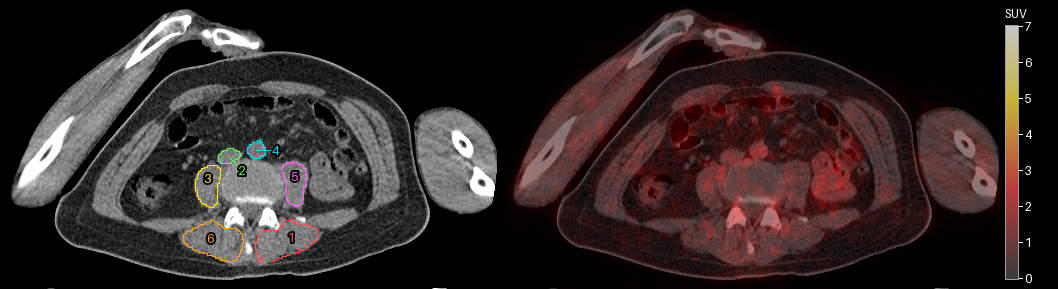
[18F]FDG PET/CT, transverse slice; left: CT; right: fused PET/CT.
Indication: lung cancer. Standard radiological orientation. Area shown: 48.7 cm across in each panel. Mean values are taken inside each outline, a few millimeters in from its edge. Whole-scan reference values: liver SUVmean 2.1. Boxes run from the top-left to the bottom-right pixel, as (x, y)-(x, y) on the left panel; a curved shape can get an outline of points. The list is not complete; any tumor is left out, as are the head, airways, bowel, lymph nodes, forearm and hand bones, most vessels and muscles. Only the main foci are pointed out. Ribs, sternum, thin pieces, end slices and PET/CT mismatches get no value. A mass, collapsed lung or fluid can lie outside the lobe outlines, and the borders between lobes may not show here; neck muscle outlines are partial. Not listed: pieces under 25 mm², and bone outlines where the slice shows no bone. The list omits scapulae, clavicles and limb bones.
Abdominal level.
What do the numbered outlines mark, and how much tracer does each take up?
1: left deep back muscles, SUVmean about 0.8
2: inferior vena cava, SUVmean about 1.3, below the liver
3: right psoas, SUVmean about 1.2
4: aorta, SUVmean about 1.9, similar to the liver
5: left psoas, SUVmean about 0.9
6: right deep back muscles, SUVmean about 0.8
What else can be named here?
Vertebrae (parts of two levels): (237, 196)-(271, 203) and (224, 208)-(237, 227) and (263, 208)-(279, 229) and (232, 214)-(242, 224) and (260, 216)-(271, 224) and (297, 217)-(305, 221)